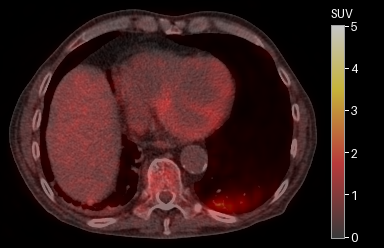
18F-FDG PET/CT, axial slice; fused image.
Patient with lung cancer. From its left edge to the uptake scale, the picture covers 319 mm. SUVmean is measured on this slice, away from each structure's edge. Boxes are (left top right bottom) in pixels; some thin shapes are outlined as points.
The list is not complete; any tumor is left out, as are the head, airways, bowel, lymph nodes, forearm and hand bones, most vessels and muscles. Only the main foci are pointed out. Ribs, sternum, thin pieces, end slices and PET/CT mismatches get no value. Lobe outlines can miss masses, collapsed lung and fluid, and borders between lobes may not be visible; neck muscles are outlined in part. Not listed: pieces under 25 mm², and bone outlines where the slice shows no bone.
Level of the lung bases and upper abdomen.
Liver (46 66 119 199): SUVmean 1.0. The left lower lobe is at (196 95 292 209) and (229 203 239 208), SUVmean 0.3. The right lower lobe is at outline 124,137 134,144 137,151 132,162 127,164 136,175 136,186 130,199 114,209 116,206 108,202 118,191 124,150 128,150 and outline 55,72 64,74 51,93 44,129 45,154 51,172 49,180 43,171 40,143 45,96. Right middle lobe at outline 111,32 116,34 85,55 76,65 64,72 57,71 66,56 75,49. Left upper lobe outline 176,35 230,35 244,39 272,58 287,94 256,95 236,105 239,83 225,59 208,49 177,42 172,38: SUVmean 0.2. The myocardium is at outline 205,53 219,56 230,67 235,83 233,100 227,112 210,129 195,137 180,137 168,126 193,129 204,123 222,102 226,85 222,67 213,60 194,63 162,107 165,123 157,112 157,96 182,64, SUVmean 1.1. The right atrium is at (117 76 148 126), SUVmean 0.8. Left ventricle (163 61 225 128): SUVmean 0.9. Right ventricle, (123 50 195 103), SUVmean 0.6. Aorta, (180 146 207 172), SUVmean 0.6. Inferior vena cava: (132 123 145 129). Left deep back muscles, (171 213 210 231), SUVmean 0.5. The right deep back muscles are at (125 213 161 231), SUVmean 0.4. The sternum is at (161 21 181 33). Vertebrae (parts of two levels), (137 159 195 219) and (163 218 168 234), SUVmean 1.2. The right ribs are at (69 40 81 49) and (39 73 50 95) and (32 110 39 129) and (32 143 39 160) and (42 178 54 202) and (89 218 116 226). The left ribs are at (279 69 290 85) and (293 104 298 120) and (291 139 296 157) and (271 179 287 203) and (194 204 201 210) and (206 209 235 222).